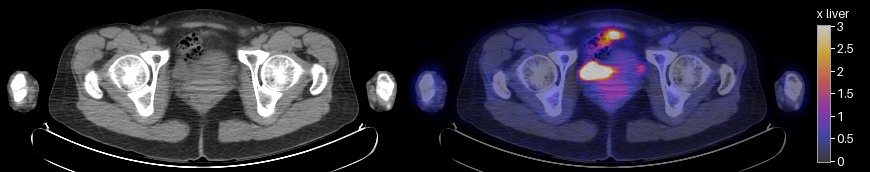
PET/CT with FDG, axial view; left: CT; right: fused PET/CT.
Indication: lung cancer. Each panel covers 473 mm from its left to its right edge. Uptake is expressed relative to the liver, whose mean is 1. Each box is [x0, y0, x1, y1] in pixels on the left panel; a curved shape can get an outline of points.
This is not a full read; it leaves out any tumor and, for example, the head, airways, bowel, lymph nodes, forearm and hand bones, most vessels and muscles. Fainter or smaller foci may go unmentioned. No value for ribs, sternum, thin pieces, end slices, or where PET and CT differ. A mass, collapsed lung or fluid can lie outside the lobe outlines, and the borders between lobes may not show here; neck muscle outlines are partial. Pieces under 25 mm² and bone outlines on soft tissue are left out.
Pelvis.
| Structure | Location | Uptake |
|---|---|---|
| urinary bladder | [174, 47, 232, 78] | peak above 3 times the liver's mean, the top of the scale |
| left femoral artery | [260, 34, 266, 41] | - |
| right femoral artery | [141, 34, 147, 41] | - |
| left femoral vein | [252, 38, 261, 47] | - |
| right femoral vein | [147, 37, 155, 46] | - |
| left gluteus maximus | outline 322,95 328,97 327,110 318,118 287,133 267,139 230,142 224,142 221,138 221,127 225,123 266,125 300,103 | mean uptake 0.2 times the liver's |
| right gluteus maximus | [79, 98, 186, 141] | mean uptake 0.2 times the liver's |
| right gluteus medius | [73, 55, 86, 82] | mean uptake 0.3 times the liver's |
| left iliopsoas | [265, 31, 292, 51] | mean uptake 0.3 times the liver's |
| right iliopsoas | [114, 31, 142, 50] | mean uptake 0.3 times the liver's |
| left acetabulum, superior pubic ramus and ischium | outline 238,51 262,51 268,54 257,68 257,80 261,86 278,90 280,95 273,112 267,116 258,112 251,71 240,60 | mean uptake 0.5 times the liver's |
| right acetabulum, superior pubic ramus and ischium | [129, 51, 168, 115] | mean uptake 0.6 times the liver's |
| left femur | [261, 55, 303, 91] and [311, 65, 326, 93] | mean uptake 0.2 times the liver's |
| right femur | [107, 54, 148, 92] and [85, 72, 100, 97] | mean uptake 0.2 times the liver's |
On PET there is increased uptake at [171, 61, 206, 80], in or next to the urinary bladder (peak above 3 times the liver's mean, the top of the scale).
There is increased uptake at [194, 30, 214, 42] (peak above 3 times the liver's mean, the top of the scale).